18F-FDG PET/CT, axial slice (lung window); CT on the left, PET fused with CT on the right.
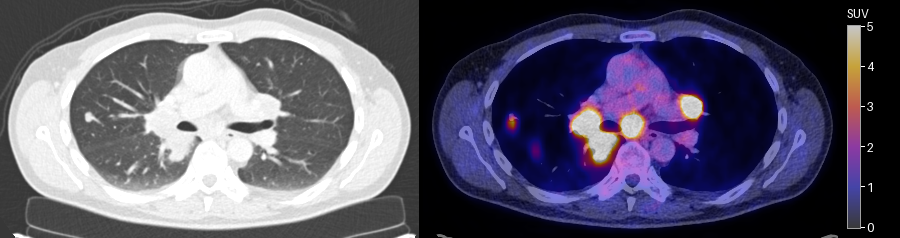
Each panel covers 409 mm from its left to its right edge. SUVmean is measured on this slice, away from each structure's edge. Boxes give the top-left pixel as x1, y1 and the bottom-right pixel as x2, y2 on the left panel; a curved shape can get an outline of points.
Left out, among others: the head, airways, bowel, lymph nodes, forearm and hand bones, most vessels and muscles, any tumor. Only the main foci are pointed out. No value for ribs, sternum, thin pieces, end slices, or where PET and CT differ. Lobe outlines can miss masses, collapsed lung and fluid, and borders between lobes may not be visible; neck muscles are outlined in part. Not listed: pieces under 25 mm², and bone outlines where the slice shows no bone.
Chest.
| Structure | Location | Uptake |
|---|---|---|
| left lower lobe | x1=237 y1=136 x2=341 y2=192 | SUVmean 0.5 |
| right lower lobe | x1=83 y1=134 x2=164 y2=190 | SUVmean 0.6 |
| left upper lobe | x1=220 y1=37 x2=353 y2=150 | SUVmean 0.3 |
| right upper lobe | x1=70 y1=39 x2=207 y2=153 | SUVmean 0.4 |
| aorta | x1=183 y1=54 x2=215 y2=92 and x1=228 y1=137 x2=252 y2=161 | SUVmean 1.5 |
| pulmonary artery | x1=173 y1=66 x2=252 y2=118 and x1=263 y1=133 x2=275 y2=144 | SUVmean 1.7 |
| left deep back muscles | x1=213 y1=196 x2=255 y2=215 | SUVmean 1.0 |
| right deep back muscles | x1=162 y1=194 x2=202 y2=215 | SUVmean 0.8 |
| left scapula | outline 375,130 380,131 382,135 381,141 368,152 361,166 352,177 341,185 362,161 | - |
| right scapula | outline 41,126 48,129 56,154 79,180 81,186 75,182 58,161 50,145 36,135 | - |
| sternum | x1=197 y1=31 x2=231 y2=41 | - |
| vertebrae (parts of two levels) | x1=194 y1=146 x2=202 y2=155 and outline 220,150 226,156 222,179 241,199 237,201 221,189 211,190 217,181 212,172 201,176 202,184 209,188 207,192 199,187 177,199 177,194 196,179 194,156 199,160 215,159 and x1=205 y1=197 x2=212 y2=209 | - |
| right ribs | x1=94 y1=34 x2=147 y2=61 and x1=62 y1=82 x2=75 y2=107 and x1=60 y1=122 x2=70 y2=144 and x1=73 y1=151 x2=87 y2=175 and outline 189,168 193,171 193,177 172,195 147,201 122,201 106,190 112,188 136,196 158,195 176,184 | - |
| left ribs | x1=280 y1=31 x2=319 y2=52 and x1=342 y1=70 x2=355 y2=90 and x1=354 y1=108 x2=363 y2=132 and x1=340 y1=143 x2=355 y2=167 and x1=225 y1=169 x2=248 y2=195 and outline 325,180 327,180 326,186 307,201 299,203 280,202 291,200 | - |
An area of increased uptake lies in the chest, right of the midline, next to the pulmonary artery, covering x1=147 y1=106 x2=221 y2=165; peak above SUV 5, the top of the scale. There is a focus of increased uptake in the left lung field, in or next to the left upper lobe (peak above SUV 5, the top of the scale), at x1=256 y1=94 x2=280 y2=120.